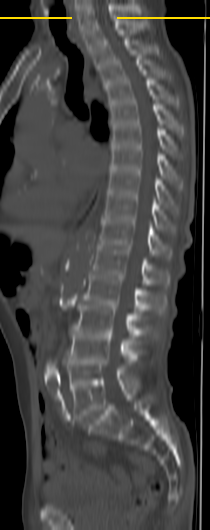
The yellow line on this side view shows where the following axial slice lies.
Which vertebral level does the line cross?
The line crosses the T1 vertebral body.
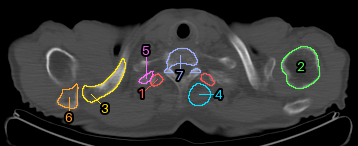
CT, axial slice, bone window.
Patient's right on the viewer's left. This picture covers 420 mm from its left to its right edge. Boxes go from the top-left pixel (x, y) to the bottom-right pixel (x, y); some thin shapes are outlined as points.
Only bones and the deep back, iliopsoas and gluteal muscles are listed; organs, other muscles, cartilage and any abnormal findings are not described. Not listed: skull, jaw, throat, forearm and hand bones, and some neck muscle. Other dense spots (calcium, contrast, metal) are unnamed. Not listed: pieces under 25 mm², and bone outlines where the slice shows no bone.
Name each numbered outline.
1: T2 vertebra
2: left humerus
3: right clavicle
4: left deep back muscles
5: right 2nd rib
6: right scapula
7: T1 vertebra
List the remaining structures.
Left 1st rib: (219, 57) to (235, 68)
Left 2nd rib: (209, 69) to (230, 82)
Right 1st rib: (134, 61) to (148, 70)
Left clavicle: outline (233, 36) (244, 45) (252, 66) (267, 86) (266, 89) (258, 88) (250, 82) (241, 57) (232, 42)
Right humerus: (46, 47) to (78, 88)
Left scapula: (284, 97) to (310, 113) and (262, 59) to (274, 86)
Right deep back muscles: (154, 83) to (175, 105)